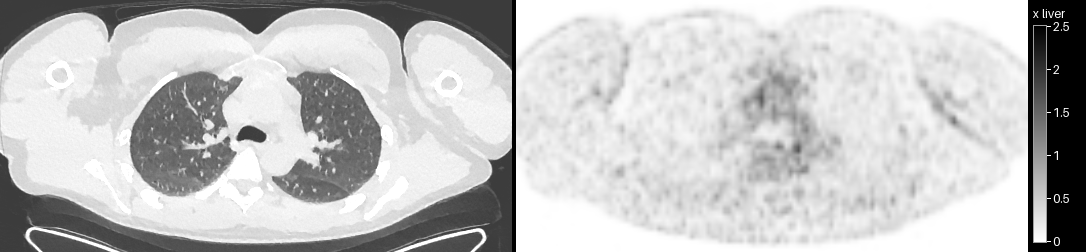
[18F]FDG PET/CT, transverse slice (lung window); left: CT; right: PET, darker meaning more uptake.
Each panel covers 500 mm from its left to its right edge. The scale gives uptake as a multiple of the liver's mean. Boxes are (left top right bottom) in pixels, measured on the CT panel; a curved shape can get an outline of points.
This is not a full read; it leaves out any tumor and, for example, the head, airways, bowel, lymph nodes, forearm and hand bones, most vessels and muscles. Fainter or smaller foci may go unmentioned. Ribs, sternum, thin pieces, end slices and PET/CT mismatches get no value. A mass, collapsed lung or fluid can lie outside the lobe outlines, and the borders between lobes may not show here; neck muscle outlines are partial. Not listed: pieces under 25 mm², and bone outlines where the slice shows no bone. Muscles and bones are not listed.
The slice passes through the chest.
The lower lobe of the left lung is at (273 169 354 204), about 0.3 x liver. Lower lobe of the right lung (138 163 229 196): about 0.4 x liver. The upper lobe of the left lung is at (288 69 381 191), about 0.3 x liver. Upper lobe of the right lung, (129 69 241 176), about 0.3 x liver. Aorta (245 85 281 121) and (261 145 294 174): about 0.8 x liver. The pulmonary artery is at (283 127 303 152).